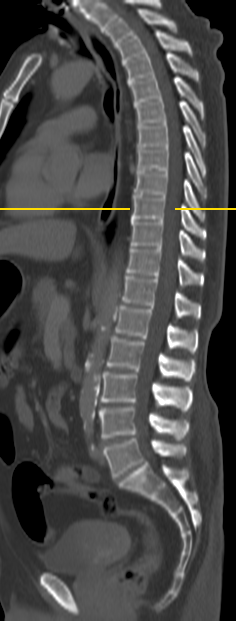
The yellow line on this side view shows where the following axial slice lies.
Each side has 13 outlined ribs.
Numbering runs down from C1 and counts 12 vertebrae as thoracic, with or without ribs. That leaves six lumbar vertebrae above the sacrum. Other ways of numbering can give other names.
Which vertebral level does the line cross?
The slice is at T10.
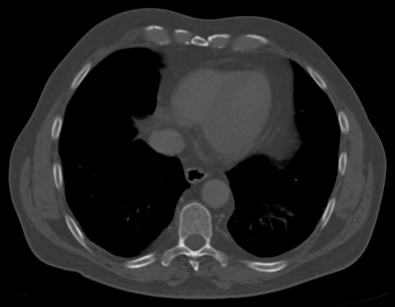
Axial CT, bone window.
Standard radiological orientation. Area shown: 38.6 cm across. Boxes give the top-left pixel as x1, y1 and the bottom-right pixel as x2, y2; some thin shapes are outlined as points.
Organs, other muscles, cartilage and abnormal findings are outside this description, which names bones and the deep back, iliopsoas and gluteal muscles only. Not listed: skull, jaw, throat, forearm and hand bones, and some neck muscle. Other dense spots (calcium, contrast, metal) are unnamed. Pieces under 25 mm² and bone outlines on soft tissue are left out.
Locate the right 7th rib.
At x1=52 y1=117 x2=61 y2=139.
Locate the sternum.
At x1=188 y1=35 x2=209 y2=45.
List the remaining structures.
Right 6th rib: x1=71 y1=65 x2=90 y2=88
Left 9th rib: x1=322 y1=199 x2=335 y2=227
Left 7th rib: x1=339 y1=113 x2=348 y2=133
Left 10th rib: x1=243 y1=260 x2=285 y2=272
Right 10th rib: x1=126 y1=253 x2=155 y2=267
Left 6th rib: x1=308 y1=68 x2=325 y2=88
Right 8th rib: x1=54 y1=163 x2=61 y2=188
Right 9th rib: x1=66 y1=216 x2=91 y2=252
Left 8th rib: x1=339 y1=153 x2=345 y2=175
Part of T9: x1=189 y1=261 x2=197 y2=270
Right deep back muscles: x1=140 y1=259 x2=188 y2=279
Left deep back muscles: x1=200 y1=260 x2=250 y2=282
T10 vertebra: outline 193,202 208,210 211,224 209,246 225,254 228,259 226,266 221,266 211,255 185,253 174,256 166,266 161,264 164,251 178,243 181,210